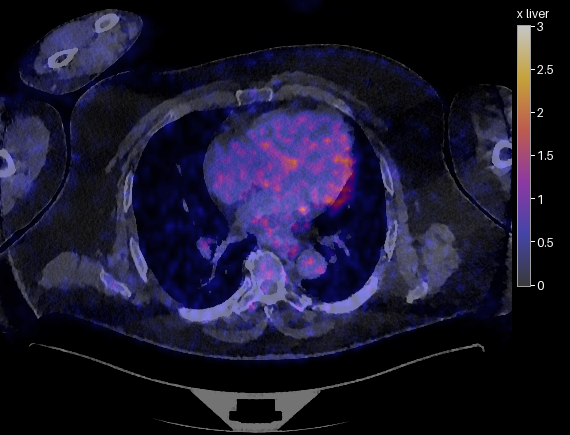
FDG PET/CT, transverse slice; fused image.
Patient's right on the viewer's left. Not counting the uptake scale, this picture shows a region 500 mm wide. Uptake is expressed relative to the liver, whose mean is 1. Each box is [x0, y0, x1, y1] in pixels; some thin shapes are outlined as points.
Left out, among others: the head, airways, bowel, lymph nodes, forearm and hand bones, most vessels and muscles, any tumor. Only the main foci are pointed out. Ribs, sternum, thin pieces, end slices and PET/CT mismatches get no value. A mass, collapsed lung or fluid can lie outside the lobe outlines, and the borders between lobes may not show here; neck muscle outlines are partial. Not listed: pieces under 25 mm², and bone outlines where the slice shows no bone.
The slice passes through the chest.
[{"structure": "lower lobe of the left lung", "location": "[302, 220, 380, 301]", "uptake": "about 0.3 x liver"}, {"structure": "lower lobe of the right lung", "location": "[150, 217, 255, 308]", "uptake": "about 0.3 x liver"}, {"structure": "middle lobe of the right lung", "location": "[132, 110, 223, 255]", "uptake": "about 0.2 x liver"}, {"structure": "upper lobe of the left lung", "location": "[319, 125, 386, 244]", "uptake": "about 0.2 x liver outside the focus"}, {"structure": "upper lobe of the right lung", "location": "[144, 254, 160, 265]"}, {"structure": "heart muscle", "location": "outline 321,112 339,115 350,132 351,173 333,200 315,205 309,200 327,192 340,176 343,166 343,138 333,120 321,120 312,126 290,162 271,170 269,167 298,127", "uptake": "about 1.0 x liver"}, {"structure": "left atrium", "location": "[240, 183, 308, 228]", "uptake": "about 0.7 x liver"}, {"structure": "right atrium", "location": "[203, 141, 257, 202]", "uptake": "about 0.7 x liver"}, {"structure": "left ventricle", "location": "[268, 120, 342, 199]", "uptake": "about 0.8 x liver"}, {"structure": "right ventricle", "location": "[235, 107, 316, 170]", "uptake": "about 0.7 x liver"}, {"structure": "aorta", "location": "[296, 249, 326, 278]", "uptake": "about 0.8 x liver"}, {"structure": "left paraspinal muscles", "location": "[275, 306, 314, 327]", "uptake": "about 0.2 x liver"}, {"structure": "right paraspinal muscles", "location": "[228, 306, 263, 328]", "uptake": "about 0.3 x liver"}, {"structure": "left humerus", "location": "[493, 139, 511, 169]", "uptake": "about 0.4 x liver"}, {"structure": "right humerus", "location": "[0, 150, 14, 175]", "uptake": "about 0.4 x liver"}, {"structure": "left scapula", "location": "[410, 285, 427, 301]"}, {"structure": "right scapula", "location": "[101, 272, 129, 296]"}, {"structure": "sternum", "location": "[236, 88, 271, 101]"}, {"structure": "vertebrae (parts of two levels)", "location": "[235, 252, 304, 313] and [264, 308, 272, 318]", "uptake": "about 0.6 x liver"}, {"structure": "right ribs", "location": "[123, 174, 133, 211] and [131, 238, 146, 282] and outline 247,277 250,284 228,316 192,320 181,314 180,309 183,308 207,309 227,301"}, {"structure": "left ribs", "location": "[380, 158, 393, 194] and [385, 221, 396, 259] and outline 372,278 376,280 373,293 353,310 332,313 312,308 317,303 333,304 348,300 and [291, 283, 311, 304]"}]
There is a focus of increased uptake in the upper lobe of the left lung (up to 1.9 x liver), at [334, 195, 346, 206].